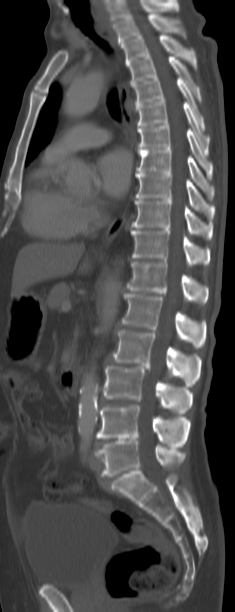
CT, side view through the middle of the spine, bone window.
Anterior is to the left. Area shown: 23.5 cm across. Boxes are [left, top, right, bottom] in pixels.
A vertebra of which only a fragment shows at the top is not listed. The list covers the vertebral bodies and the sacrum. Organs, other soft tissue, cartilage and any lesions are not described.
Vertebral levels from the top down:
- T1: [108, 0, 128, 17] (cut by the top edge)
- T2: [115, 18, 136, 39]
- T3: [123, 38, 146, 59]
- T4: [130, 59, 155, 80]
- T5: [135, 81, 161, 102]
- T6: [139, 102, 166, 125]
- T7: [141, 126, 169, 146]
- T8: [139, 150, 170, 172]
- T9: [139, 176, 170, 197]
- T10: [137, 201, 170, 227]
- T11: [134, 231, 169, 257]
- T12: [129, 264, 166, 293]
- L1: [125, 297, 161, 326]
- L2: [115, 330, 153, 365]
- L3: [104, 366, 143, 398]
- L4: [98, 405, 138, 437]
- L5: [100, 441, 138, 475]
- Sacrum and coccyx: [111, 465, 208, 602]